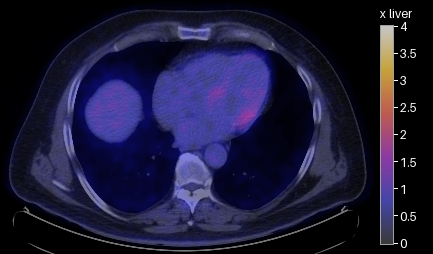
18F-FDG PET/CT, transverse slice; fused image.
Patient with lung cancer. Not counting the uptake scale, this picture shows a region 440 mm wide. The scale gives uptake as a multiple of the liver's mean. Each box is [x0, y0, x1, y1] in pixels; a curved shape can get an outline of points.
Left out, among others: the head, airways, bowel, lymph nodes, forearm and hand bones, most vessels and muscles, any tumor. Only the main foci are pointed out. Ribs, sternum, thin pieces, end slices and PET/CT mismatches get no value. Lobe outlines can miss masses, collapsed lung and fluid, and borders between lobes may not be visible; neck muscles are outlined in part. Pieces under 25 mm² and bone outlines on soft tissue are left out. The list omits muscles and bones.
Lower chest and upper abdomen.
On this slice:
Liver: [87, 82, 139, 139]; here 0.9 times the whole liver's mean
Lower lobe of the left lung: [215, 89, 312, 208]; about 0.2 x liver
Lower lobe of the right lung: [72, 100, 179, 212]; about 0.4 x liver
Middle lobe of the right lung: [76, 43, 180, 111]; about 0.3 x liver
Upper lobe of the left lung: [267, 50, 306, 99]; about 0.1 x liver
Heart muscle: outline 242,56 259,58 267,68 269,83 264,103 254,121 243,130 232,131 230,128 249,114 257,100 261,88 258,67 250,61 240,63 229,74 219,93 204,99 202,97 224,68; about 1.1 x liver
Left atrium: [176, 113, 228, 144]; about 0.8 x liver
Right atrium: [151, 73, 192, 128]; about 0.7 x liver
Left ventricle: [201, 62, 260, 127]; about 0.8 x liver
Right ventricle: [176, 53, 238, 98]; about 0.7 x liver
Aorta: [204, 144, 226, 167]; about 0.8 x liver